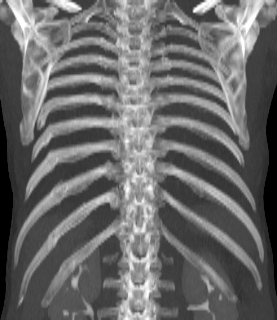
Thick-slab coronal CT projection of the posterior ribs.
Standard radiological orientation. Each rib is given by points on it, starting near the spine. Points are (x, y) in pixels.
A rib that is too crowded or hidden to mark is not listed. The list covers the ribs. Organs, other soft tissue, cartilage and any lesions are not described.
Left 1st rib: (165, 9) (184, 22)
Left 2nd rib: (164, 18)
Right 3rd rib: (105, 27)
Left 3rd rib: (163, 32) (184, 32)
Right 4th rib: (104, 44) (84, 41)
Left 4th rib: (163, 50) (184, 49) (203, 57)
Right 5th rib: (104, 61) (83, 59) (62, 65)
Left 5th rib: (162, 65) (183, 64) (204, 71)
Right 6th rib: (104, 80) (83, 79) (62, 81)
Left 6th rib: (162, 81) (183, 81) (204, 86)
Right 7th rib: (104, 100) (84, 99) (63, 102)
Left 7th rib: (163, 98) (184, 98) (204, 105)
Right 8th rib: (106, 123) (85, 123) (64, 127)
Left 8th rib: (164, 122) (185, 122) (206, 130)
Right 9th rib: (108, 145) (87, 149) (66, 154)
Left 9th rib: (166, 145) (187, 150) (208, 161)
Right 10th rib: (109, 170) (88, 178) (67, 188)
Left 10th rib: (167, 168) (188, 178) (209, 191)
Right 11th rib: (109, 197) (88, 206) (68, 222)
Left 11th rib: (168, 197) (189, 213) (210, 228)
Right 12th rib: (110, 230) (89, 247) (68, 266)
Left 12th rib: (168, 236) (189, 254) (210, 272)